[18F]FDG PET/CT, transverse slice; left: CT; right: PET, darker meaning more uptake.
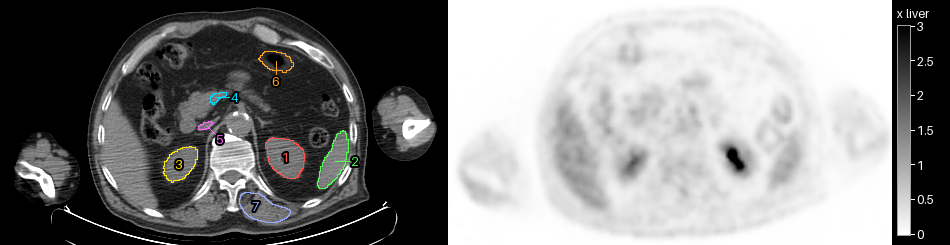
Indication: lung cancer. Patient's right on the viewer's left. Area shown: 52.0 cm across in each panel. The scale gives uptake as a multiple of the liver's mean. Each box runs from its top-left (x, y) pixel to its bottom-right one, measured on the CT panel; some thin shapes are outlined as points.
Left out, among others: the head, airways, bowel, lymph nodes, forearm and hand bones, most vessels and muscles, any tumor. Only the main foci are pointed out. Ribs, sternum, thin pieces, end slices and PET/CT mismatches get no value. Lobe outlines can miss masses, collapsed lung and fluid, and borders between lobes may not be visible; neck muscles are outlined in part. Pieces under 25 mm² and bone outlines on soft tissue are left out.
Abdomen.
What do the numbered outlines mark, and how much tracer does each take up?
1: left kidney, mean uptake 1.5 times the liver's
2: spleen, mean uptake 0.8 times the liver's
3: right kidney, mean uptake 1.4 times the liver's
4: portal and splenic vein
5: inferior vena cava
6: stomach
7: left deep back muscles, mean uptake 0.4 times the liver's
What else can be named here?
Left adrenal gland: (258, 117) to (270, 127)
Liver: (104, 101) to (157, 207); here 1.1 times the whole liver's mean
Pancreas: (185, 90) to (217, 116) and outline (249, 89) (253, 90) (255, 95) (261, 98) (264, 103) (267, 103) (270, 106) (270, 110) (264, 111) (250, 101) (242, 92); mean uptake 0.7 times the liver's
Aorta: (226, 112) to (252, 136); mean uptake 0.7 times the liver's
Right deep back muscles: (177, 194) to (226, 224); mean uptake 0.3 times the liver's
Left humerus: (402, 119) to (429, 138); mean uptake 0.3 times the liver's
Right humerus: (19, 161) to (54, 196); mean uptake 0.2 times the liver's
Vertebrae (parts of two levels): (216, 135) to (239, 141) and (210, 149) to (253, 211)
Right ribs: (103, 93) to (110, 110) and (98, 126) to (103, 142) and (103, 167) to (116, 188) and (193, 176) to (212, 200) and (144, 209) to (162, 216)
Left ribs: (343, 85) to (352, 101) and (350, 124) to (356, 142) and (339, 166) to (350, 184) and (253, 175) to (271, 194) and (303, 199) to (320, 207)
On PET there is increased uptake at (278, 147) to (296, 170), in or next to the left kidney (peak above 3 times the liver's mean, the top of the scale).